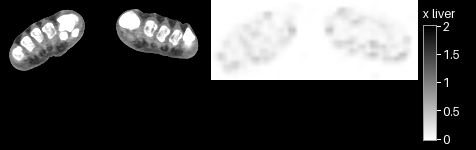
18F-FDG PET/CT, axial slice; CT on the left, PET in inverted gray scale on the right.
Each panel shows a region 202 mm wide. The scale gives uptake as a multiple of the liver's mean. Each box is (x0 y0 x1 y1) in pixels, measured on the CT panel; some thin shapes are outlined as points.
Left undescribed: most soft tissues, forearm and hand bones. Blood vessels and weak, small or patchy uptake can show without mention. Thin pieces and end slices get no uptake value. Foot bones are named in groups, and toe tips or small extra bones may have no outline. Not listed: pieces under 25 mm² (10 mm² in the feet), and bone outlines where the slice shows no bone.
The slice passes through the ankles or feet.
Left metatarsal bones, (144 20 193 46) and (119 12 140 34), mean uptake 0.1 times the liver's. Right metatarsal bones outline 66,13 73,13 79,19 75,36 69,34 62,39 57,31 52,36 44,34 40,41 33,41 30,50 23,48 19,59 13,55 13,50 21,45 23,38 30,37 35,28 41,29 47,23 56,28 59,17: mean uptake 0.1 times the liver's. Left toe bones: (185 29 192 37).